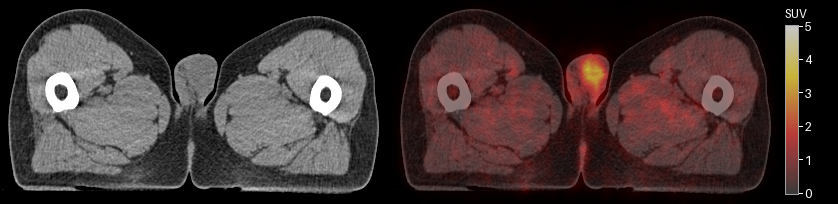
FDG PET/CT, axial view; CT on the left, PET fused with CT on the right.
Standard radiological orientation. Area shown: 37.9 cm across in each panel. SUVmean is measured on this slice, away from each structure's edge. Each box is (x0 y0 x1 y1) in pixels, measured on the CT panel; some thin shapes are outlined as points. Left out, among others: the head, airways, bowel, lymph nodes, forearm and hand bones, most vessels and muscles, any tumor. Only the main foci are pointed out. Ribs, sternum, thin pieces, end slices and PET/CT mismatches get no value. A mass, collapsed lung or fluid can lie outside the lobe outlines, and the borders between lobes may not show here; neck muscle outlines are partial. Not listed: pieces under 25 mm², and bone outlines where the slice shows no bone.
Upper thighs.
| Structure | Location | Uptake |
|---|---|---|
| left gluteus maximus | (297 129 345 169) | SUVmean 0.4 |
| right gluteus maximus | (38 126 102 169) | SUVmean 0.5 |
| left femur | (310 74 341 114) | SUVmean 0.5 |
| right femur | (45 71 78 111) | SUVmean 0.5 |